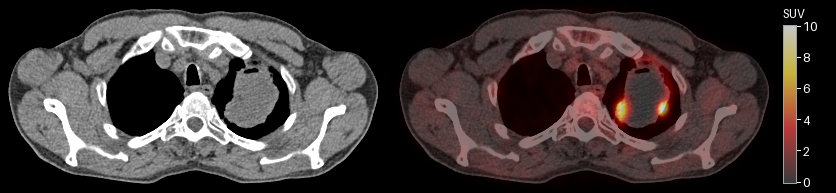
18F-FDG PET/CT, transverse slice; CT on the left, PET fused with CT on the right.
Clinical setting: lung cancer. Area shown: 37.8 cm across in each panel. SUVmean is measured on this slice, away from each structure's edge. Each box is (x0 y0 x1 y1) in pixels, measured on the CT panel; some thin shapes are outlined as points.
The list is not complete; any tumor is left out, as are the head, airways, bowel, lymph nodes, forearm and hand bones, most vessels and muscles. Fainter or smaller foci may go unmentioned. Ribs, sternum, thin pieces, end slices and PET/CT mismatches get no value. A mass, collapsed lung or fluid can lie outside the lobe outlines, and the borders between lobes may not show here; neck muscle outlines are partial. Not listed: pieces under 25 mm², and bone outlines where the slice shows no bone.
Thoracic level.
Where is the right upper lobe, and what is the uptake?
At (107 52 182 134); SUVmean 0.5.
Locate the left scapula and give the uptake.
Outline 339,105 345,109 327,124 319,147 320,166 312,167 309,157 303,153 280,161 261,162 264,157 277,159 305,149 319,133 325,111; SUVmean 0.8.
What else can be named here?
Right ribs: (122 40 149 62) and (97 83 105 105) and outline 176,108 179,110 178,117 159,136 136,147 129,144 134,138 142,137 162,125 and (104 125 117 137)
Vertebra: outline 192,94 207,98 210,106 208,122 225,135 227,144 210,134 197,139 182,134 161,139 164,132 183,120 184,100; SUVmean 1.3
Left upper lobe: outline 278,75 287,88 287,116 284,121 260,136 241,136 254,135 265,124 266,119 271,120 278,114 282,94 and outline 237,58 242,60 240,68 235,71 232,92 221,102 220,114 212,102 212,97 218,83 228,76 232,61 and (229 127 239 134)
Left ribs: (229 38 251 59) and (281 68 294 93) and outline 213,110 230,131 240,137 256,141 263,145 262,147 252,150 229,138 214,124 and (285 114 294 130)
Left clavicle: (209 46 221 57)
Sternum: (166 26 219 49)
Left deep back muscles: (197 138 225 157); SUVmean 0.6
Right scapula: outline 50,97 63,104 71,128 86,144 94,144 112,155 123,152 126,159 109,158 83,147 76,153 76,164 68,163 69,147 62,123 44,106 44,100; SUVmean 0.8
Right clavicle: (160 37 174 49)
Right deep back muscles: (157 138 188 159); SUVmean 0.4
A focus of increased uptake lies in the chest, left of the midline, next to the left upper lobe, at (264 75 280 118); peak above SUV 10, the top of the scale. Focal uptake in the chest, left of the midline, next to the left upper lobe and a left rib, at (222 95 238 125): peak SUV 9.3 in this picture.